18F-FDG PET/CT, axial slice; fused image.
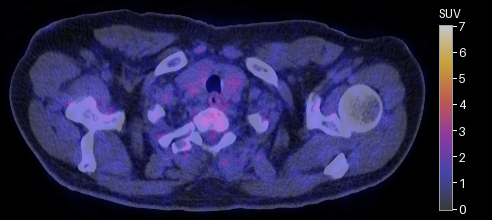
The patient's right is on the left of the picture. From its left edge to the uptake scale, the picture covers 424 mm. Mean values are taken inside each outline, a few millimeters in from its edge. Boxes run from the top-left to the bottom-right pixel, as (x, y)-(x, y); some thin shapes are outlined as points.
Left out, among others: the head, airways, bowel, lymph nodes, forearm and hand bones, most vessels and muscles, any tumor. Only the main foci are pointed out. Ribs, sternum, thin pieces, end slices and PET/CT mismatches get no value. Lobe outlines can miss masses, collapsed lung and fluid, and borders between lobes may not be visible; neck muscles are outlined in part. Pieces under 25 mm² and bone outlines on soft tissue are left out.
The slice passes through the thoracic inlet.
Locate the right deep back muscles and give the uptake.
At (175, 148)-(203, 175); SUVmean about 1.2.
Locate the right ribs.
At (148, 105)-(163, 121) and (159, 124)-(192, 146).
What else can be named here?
Left deep back muscles: (216, 148)-(244, 177); SUVmean about 1.5
Vertebrae (parts of two levels): (195, 108)-(227, 130) and (172, 133)-(200, 152) and (222, 133)-(232, 138) and (193, 136)-(235, 154); SUVmean about 2.4
Right thyroid lobe: (192, 68)-(215, 99); SUVmean about 1.9
Left humerus: (337, 84)-(381, 133); SUVmean about 0.6
Left rib: (248, 114)-(267, 132)
Right scapula: (66, 93)-(124, 171); SUVmean about 1.4
Right clavicle: (155, 51)-(186, 75); SUVmean about 1.3
Left scapula: (306, 95)-(354, 136) and (324, 153)-(348, 178); SUVmean about 1.3
Left clavicle: (245, 58)-(277, 86); SUVmean about 0.9
Left thyroid lobe: (216, 68)-(236, 100); SUVmean about 1.9